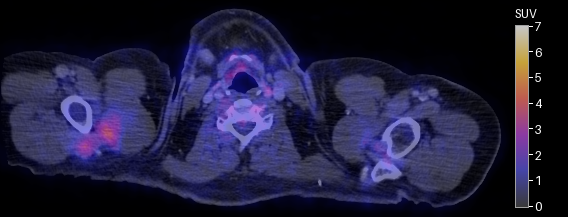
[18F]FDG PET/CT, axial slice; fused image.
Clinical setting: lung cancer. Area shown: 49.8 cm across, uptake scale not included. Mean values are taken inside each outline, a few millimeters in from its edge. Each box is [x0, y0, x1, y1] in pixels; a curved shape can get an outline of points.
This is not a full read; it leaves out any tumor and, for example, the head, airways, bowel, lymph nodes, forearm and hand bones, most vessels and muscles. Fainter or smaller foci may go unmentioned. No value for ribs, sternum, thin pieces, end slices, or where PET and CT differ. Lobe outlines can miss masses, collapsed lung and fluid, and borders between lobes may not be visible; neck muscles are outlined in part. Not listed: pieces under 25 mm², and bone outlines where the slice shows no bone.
Level of the middle cervical spine.
The left clavicle is at [361, 168, 367, 179]. Left humerus [381, 117, 419, 162]: SUVmean 0.9. The right humerus is at [62, 96, 92, 135], SUVmean 1.2. Left scapula [371, 159, 400, 181]: SUVmean 1.2. The cervical vertebrae (parts of two levels) are at [234, 100, 250, 106] and outline 231,106 240,115 247,114 254,106 260,107 257,114 261,118 271,114 270,126 261,128 240,148 241,141 231,131 217,126 218,117 228,119.
A focus of increased uptake lies in the right arm or shoulder, at [105, 130, 110, 135]; peak SUV 3.7 in this picture.